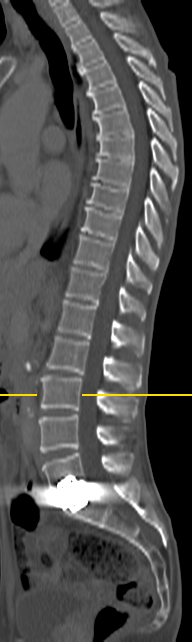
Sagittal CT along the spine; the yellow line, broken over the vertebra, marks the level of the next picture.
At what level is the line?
Level: L3.
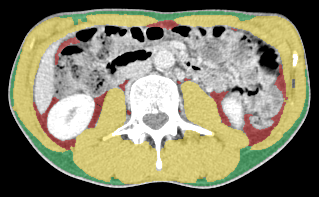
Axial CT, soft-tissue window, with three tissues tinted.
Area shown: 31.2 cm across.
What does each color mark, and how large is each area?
Red: visceral fat, 21 cm²
Yellow: skeletal muscle, 164 cm²
Green: subcutaneous fat, 30 cm²